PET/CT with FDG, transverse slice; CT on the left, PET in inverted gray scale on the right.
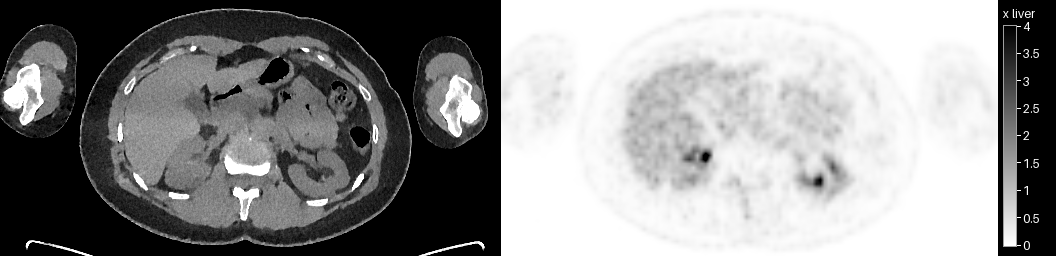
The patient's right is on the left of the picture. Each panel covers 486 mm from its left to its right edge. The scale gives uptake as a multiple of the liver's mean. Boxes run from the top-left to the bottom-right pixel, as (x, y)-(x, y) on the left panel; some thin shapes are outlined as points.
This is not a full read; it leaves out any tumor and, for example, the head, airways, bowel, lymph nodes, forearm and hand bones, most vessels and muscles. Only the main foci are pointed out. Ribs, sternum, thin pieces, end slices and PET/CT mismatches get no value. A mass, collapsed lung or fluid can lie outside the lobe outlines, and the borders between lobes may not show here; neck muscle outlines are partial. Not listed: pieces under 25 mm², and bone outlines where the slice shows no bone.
Abdominal level.
Gallbladder, (183, 88)-(206, 118), mean uptake 0.4 times the liver's. Left kidney (288, 151)-(349, 196): mean uptake 1.3 times the liver's. Right kidney: (166, 137)-(209, 187). Liver (124, 54)-(264, 184): mean uptake on this slice 1.0 times the whole liver's mean. The pancreas is at (222, 91)-(269, 115), mean uptake 0.7 times the liver's. Stomach (232, 56)-(292, 95): mean uptake 0.3 times the liver's. Aorta, (250, 119)-(268, 135), mean uptake 0.8 times the liver's. Inferior vena cava (218, 116)-(240, 133): mean uptake 0.7 times the liver's. Left deep back muscles, (252, 192)-(311, 228), mean uptake 0.2 times the liver's. Right deep back muscles, (177, 192)-(237, 224), mean uptake 0.1 times the liver's. The left psoas is at (271, 164)-(279, 179). The right psoas is at (214, 163)-(223, 179). Left humerus, (441, 74)-(472, 135), mean uptake 0.3 times the liver's. The right humerus is at (15, 64)-(43, 122), mean uptake 0.2 times the liver's. Vertebrae (parts of two levels) at (241, 137)-(260, 144) and (229, 165)-(261, 175) and (233, 188)-(258, 219). The right ribs are at (124, 78)-(134, 94) and (118, 124)-(122, 142) and (134, 174)-(146, 190) and (169, 192)-(188, 199). The left ribs are at (360, 86)-(370, 100) and (374, 126)-(377, 142) and (352, 174)-(362, 190) and (306, 198)-(327, 205).
Increased uptake in or close to the left kidney lies at (311, 175)-(322, 187) and (329, 162)-(335, 171); highest among them: peak above 4 times the liver's mean, the top of the scale. On PET there is increased uptake at (183, 149)-(196, 161) and (198, 150)-(210, 163), in or next to the right kidney (highest among them: peak above 4 times the liver's mean, the top of the scale).